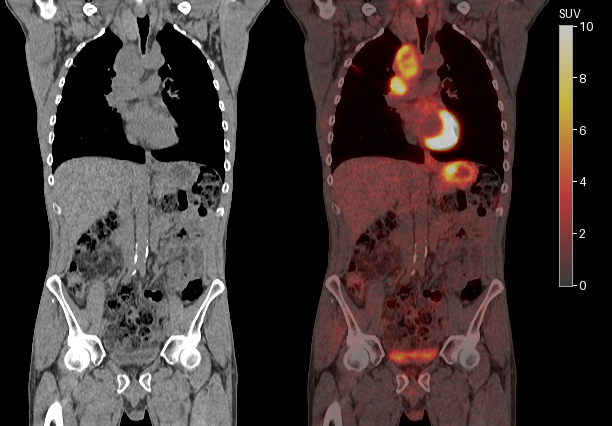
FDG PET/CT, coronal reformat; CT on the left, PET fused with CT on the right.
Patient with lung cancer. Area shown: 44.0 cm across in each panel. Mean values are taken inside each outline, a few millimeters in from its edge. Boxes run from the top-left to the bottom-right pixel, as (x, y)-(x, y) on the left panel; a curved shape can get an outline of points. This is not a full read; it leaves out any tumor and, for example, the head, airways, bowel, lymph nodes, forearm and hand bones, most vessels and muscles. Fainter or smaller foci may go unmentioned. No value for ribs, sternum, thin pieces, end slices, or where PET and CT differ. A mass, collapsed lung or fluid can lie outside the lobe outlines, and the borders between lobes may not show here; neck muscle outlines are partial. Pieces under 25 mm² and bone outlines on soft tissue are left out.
The plane lies in the middle of the trunk.
Structures:
Bladder: (110, 347)-(158, 363); SUV up to 5.8 here
Liver: (55, 158)-(141, 243); mean SUV 1.6
Lower lobe of the left lung: (154, 109)-(223, 177); mean SUV 0.3, well below the liver
Lower lobe of the right lung: (52, 103)-(142, 170); mean SUV 0.3, well below the liver
Middle lobe of the right lung: (68, 99)-(119, 125); mean SUV 0.3, well below the liver
Upper lobe of the left lung: (157, 24)-(218, 121); mean SUV 0.4, well below the liver
Upper lobe of the right lung: (60, 30)-(120, 102); mean SUV 0.4, well below the liver
Pancreas: (158, 182)-(168, 192)
Stomach with its contents: (153, 161)-(199, 187); mean SUV 4.8, well above the liver
Left lobe of the thyroid: (149, 13)-(154, 25)
Right lobe of the thyroid: (129, 15)-(137, 35)
Heart muscle: (151, 116)-(178, 147); above the display maximum of SUV 10
Left atrium: (128, 101)-(164, 142); mean SUV 2.2, above the liver
Right atrium: (126, 128)-(134, 140)
Left ventricle: (154, 122)-(168, 142)
Aorta: (134, 180)-(147, 264) and (144, 54)-(164, 67); mean SUV 1.2, below the liver
Left common iliac artery: (138, 265)-(145, 277)
Left iliac artery: (165, 319)-(168, 324)
Right common iliac artery: (120, 265)-(137, 284)
Right iliac artery: (102, 319)-(105, 326)
Left external iliac vein: (163, 325)-(169, 335)
Right external iliac vein: (98, 325)-(103, 335)
IVC: (118, 180)-(133, 260) and (125, 161)-(129, 170) and (132, 139)-(135, 144); mean SUV 1.2, below the liver
Pulmonary artery: (121, 77)-(159, 98); mean SUV 1.4, similar to the liver
Left gluteus medius: (212, 300)-(227, 346); mean SUV 0.9
Right gluteus medius: (34, 304)-(51, 357); mean SUV 0.8
Left gluteus minimus: (203, 304)-(217, 352); mean SUV 0.9
Right gluteus minimus: (52, 297)-(65, 346); mean SUV 1.3
Left iliopsoas muscle: (168, 289)-(206, 331) and (191, 362)-(209, 389); mean SUV 0.8
Right iliopsoas muscle: (64, 280)-(103, 333) and (63, 375)-(74, 389); mean SUV 0.9
Left iliac bone and acetabulum: outline (215, 278) (222, 281) (223, 290) (209, 300) (204, 310) (199, 327) (198, 341) (194, 344) (186, 344) (180, 354) (178, 353) (176, 361) (168, 363) (160, 354) (165, 343) (174, 334) (175, 336) (176, 334) (187, 335) (191, 323) (199, 308) (203, 305) (210, 290) (210, 285); mean SUV 1.0
Left pubis: (139, 372)-(150, 391); mean SUV 1.4
Right iliac bone and acetabulum: outline (52, 274) (58, 276) (62, 296) (81, 331) (85, 334) (93, 334) (101, 343) (104, 356) (98, 365) (93, 363) (89, 354) (88, 357) (87, 353) (80, 348) (73, 348) (68, 344) (70, 328) (66, 315) (59, 300) (46, 284); mean SUV 0.9
Right pubis: (116, 373)-(128, 393); mean SUV 1.2
Left clavicle: (178, 2)-(189, 14)
Right clavicle: (83, 4)-(95, 16); mean SUV 0.5
Left femur: (180, 347)-(200, 369); mean SUV 0.3
Right femur: (64, 347)-(89, 371) and (44, 400)-(62, 425); mean SUV 0.5
Left humerus: (230, 0)-(234, 1)
Right humerus: (35, 0)-(54, 18); mean SUV 0.6
Vertebra: (136, 0)-(141, 3)
Right ribs: (94, 28)-(103, 38) and (76, 43)-(84, 50) and (65, 58)-(72, 67) and (59, 77)-(64, 85) and (55, 96)-(60, 104) and (50, 116)-(54, 125) and (49, 133)-(53, 142) and (47, 152)-(51, 164) and (48, 175)-(53, 183) and (52, 203)-(59, 211)
Left ribs: (174, 24)-(184, 35) and (193, 39)-(200, 48) and (207, 60)-(212, 68) and (213, 81)-(218, 89) and (219, 101)-(223, 110) and (222, 120)-(226, 130) and (224, 139)-(228, 149) and (224, 160)-(229, 170) and (223, 182)-(227, 190) and (217, 206)-(223, 215)
Increased uptake in or close to the bladder lies at (112, 353)-(126, 361) and (129, 351)-(153, 357); highest among them: SUV up to 5.8 here.
An area of increased uptake lies in the chest, right of the midline, next to the upper lobe of the right lung and the pulmonary artery, covering (108, 43)-(141, 97); SUV up to 9.6 here.